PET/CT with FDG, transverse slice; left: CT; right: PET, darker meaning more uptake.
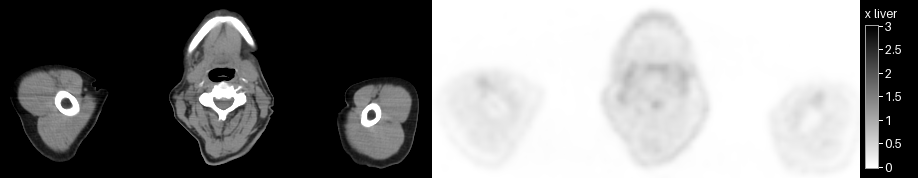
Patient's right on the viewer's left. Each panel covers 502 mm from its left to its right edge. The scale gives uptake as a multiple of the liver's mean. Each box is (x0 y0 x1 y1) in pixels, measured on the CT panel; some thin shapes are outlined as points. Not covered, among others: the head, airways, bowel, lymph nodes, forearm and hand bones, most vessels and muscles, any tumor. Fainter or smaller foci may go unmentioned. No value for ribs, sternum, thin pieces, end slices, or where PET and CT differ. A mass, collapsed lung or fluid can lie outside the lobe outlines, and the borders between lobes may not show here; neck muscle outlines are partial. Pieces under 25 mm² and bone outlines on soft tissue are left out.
Level of the middle cervical spine.
[{"structure": "left humerus", "location": "(362 103 380 126)", "uptake": "mean uptake 0.3 times the liver's"}, {"structure": "right humerus", "location": "(55 91 78 115)", "uptake": "mean uptake 0.2 times the liver's"}, {"structure": "cervical vertebrae (parts of two levels)", "location": "(199 86 245 112) and (217 112 226 119)"}]